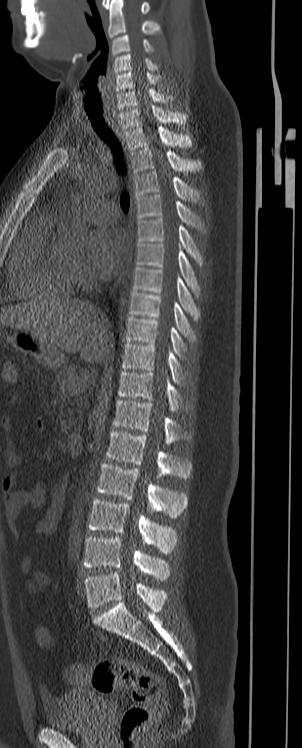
CT, curved sagittal reformat along the spine, bone window.
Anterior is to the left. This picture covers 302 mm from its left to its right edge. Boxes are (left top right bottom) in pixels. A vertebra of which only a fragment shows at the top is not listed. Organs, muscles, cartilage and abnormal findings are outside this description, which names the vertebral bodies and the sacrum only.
Vertebral bodies, top to bottom:
- C2: (108 0 125 37) (only partly shown)
- C3: (112 36 128 51)
- C4: (114 56 130 70)
- C5: (117 73 133 88)
- C6: (117 92 136 105)
- C7: (120 111 139 126)
- T1: (126 129 146 147)
- T2: (132 149 152 170)
- T3: (135 174 157 194)
- T4: (138 197 160 215)
- T5: (138 220 162 241)
- T6: (137 244 162 264)
- T7: (135 270 161 290)
- T8: (131 293 159 315)
- T9: (126 319 155 341)
- T10: (123 345 153 367)
- T11: (119 373 152 397)
- T12: (114 401 150 430)
- L1: (108 434 144 462)
- L2: (98 464 137 496)
- L3: (89 502 126 531)
- L4: (84 537 119 566)
- L5: (85 574 119 606)
- Sacrum and coccyx: (95 603 194 733)